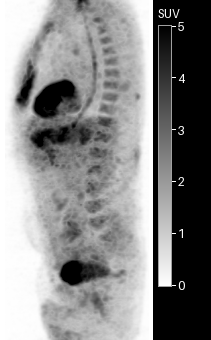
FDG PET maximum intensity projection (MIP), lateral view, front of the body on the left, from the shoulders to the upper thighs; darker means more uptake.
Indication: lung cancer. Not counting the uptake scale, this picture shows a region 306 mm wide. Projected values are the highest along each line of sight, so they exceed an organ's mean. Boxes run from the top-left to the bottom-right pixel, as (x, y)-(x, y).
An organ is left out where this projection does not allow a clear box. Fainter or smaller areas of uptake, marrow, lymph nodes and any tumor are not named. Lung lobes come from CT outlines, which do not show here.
Organs that stand out:
- Heart: (25, 71)-(95, 121); peak above the display maximum of SUV 5
- Stomach with its contents: (24, 117)-(94, 174); peak above the display maximum of SUV 5
- Bladder: (57, 258)-(104, 292); peak above the display maximum of SUV 5
An area of increased uptake lies at the level of the chest, covering (14, 59)-(35, 108); peak above the display maximum of SUV 5. Focal uptake at the level of the lower neck, at (75, 0)-(90, 12): SUV up to 4.8 here. Focal uptake at the level of the chest, at (91, 54)-(97, 81): SUV up to 3.8 here.